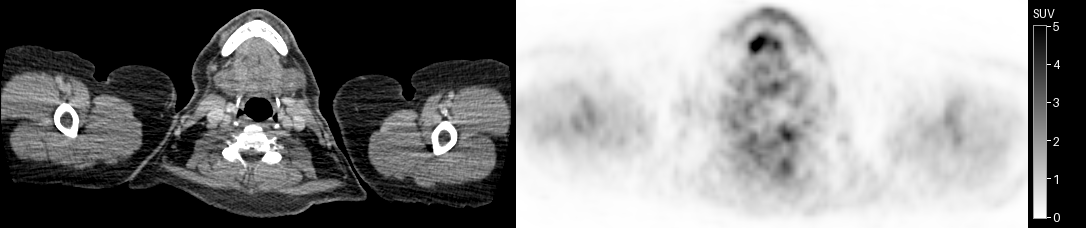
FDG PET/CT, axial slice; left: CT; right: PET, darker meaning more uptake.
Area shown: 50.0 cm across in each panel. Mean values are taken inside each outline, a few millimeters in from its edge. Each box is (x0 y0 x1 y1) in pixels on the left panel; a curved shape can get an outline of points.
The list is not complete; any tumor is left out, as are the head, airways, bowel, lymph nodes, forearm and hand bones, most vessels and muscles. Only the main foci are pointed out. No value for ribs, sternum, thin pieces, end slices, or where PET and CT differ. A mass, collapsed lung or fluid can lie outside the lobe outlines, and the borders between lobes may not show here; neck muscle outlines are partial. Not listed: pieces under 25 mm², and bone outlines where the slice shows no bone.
Level of the middle cervical spine.
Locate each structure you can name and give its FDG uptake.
On this slice:
- Left deep back muscles (part): (255 164 282 187); SUVmean 2.3
- Right deep back muscles (part): (211 161 240 183); SUVmean 1.6
- Left humerus: (432 120 456 155); SUVmean 1.6
- Right humerus: (54 103 78 137); SUVmean 1.8
- Cervical vertebrae (parts of three levels): (244 126 261 131) and (222 133 281 163) and (269 152 278 156); SUVmean 2.6
Focal uptake at the level of the middle of the neck, over 4 cm in front of the spine, near the midline, at (234 36 251 52): peak above SUV 5, the top of the scale.